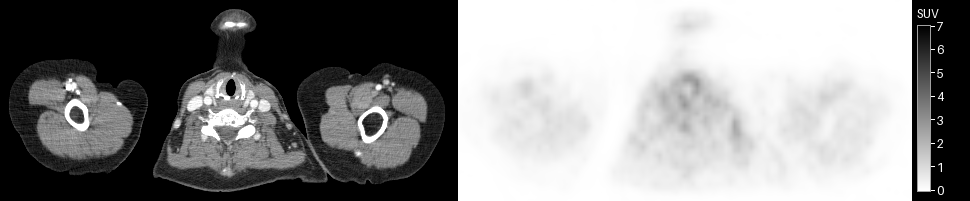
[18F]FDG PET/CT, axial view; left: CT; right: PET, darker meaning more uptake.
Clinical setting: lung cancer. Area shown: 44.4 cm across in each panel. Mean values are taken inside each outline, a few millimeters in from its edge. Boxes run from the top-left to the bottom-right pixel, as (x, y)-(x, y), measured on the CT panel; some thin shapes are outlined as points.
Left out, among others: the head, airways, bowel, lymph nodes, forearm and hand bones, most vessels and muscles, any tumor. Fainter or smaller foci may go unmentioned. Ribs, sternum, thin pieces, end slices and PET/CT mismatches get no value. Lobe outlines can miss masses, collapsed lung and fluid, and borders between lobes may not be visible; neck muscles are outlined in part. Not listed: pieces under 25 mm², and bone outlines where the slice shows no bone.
Lower neck.
Structures:
Left thyroid lobe: (245, 90)-(254, 105)
Right thyroid lobe: (206, 87)-(213, 96)
Left deep back muscles (part): (234, 144)-(259, 165); SUVmean 0.8
Right deep back muscles (part): (194, 144)-(218, 161); SUVmean 0.8
Left humerus: (358, 106)-(387, 143); SUVmean 0.5
Right humerus: (65, 99)-(88, 131); SUVmean 0.7
Cervical vertebrae (parts of two levels): (200, 110)-(255, 138) and (239, 126)-(255, 132) and (237, 132)-(253, 138); SUVmean 1.6